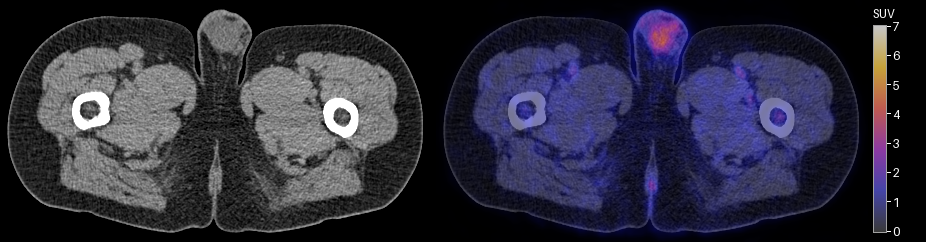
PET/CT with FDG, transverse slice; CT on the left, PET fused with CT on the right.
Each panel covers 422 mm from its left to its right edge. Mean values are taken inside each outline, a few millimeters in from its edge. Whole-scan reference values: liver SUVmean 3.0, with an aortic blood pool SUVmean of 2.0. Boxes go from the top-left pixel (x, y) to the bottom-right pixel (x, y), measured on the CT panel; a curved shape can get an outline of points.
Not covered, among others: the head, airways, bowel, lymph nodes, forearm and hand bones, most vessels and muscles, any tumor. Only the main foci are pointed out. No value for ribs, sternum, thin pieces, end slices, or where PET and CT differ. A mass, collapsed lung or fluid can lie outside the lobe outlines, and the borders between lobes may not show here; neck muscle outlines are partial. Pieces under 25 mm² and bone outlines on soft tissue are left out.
Upper thighs.
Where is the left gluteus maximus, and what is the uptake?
At (288, 150) to (357, 200); SUVmean about 0.6.
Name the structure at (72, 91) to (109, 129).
Right femur, SUVmean about 0.9.
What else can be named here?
Right gluteus maximus: (67, 143) to (160, 205); SUVmean about 0.6
Left femur: (323, 98) to (358, 137); SUVmean about 1.1